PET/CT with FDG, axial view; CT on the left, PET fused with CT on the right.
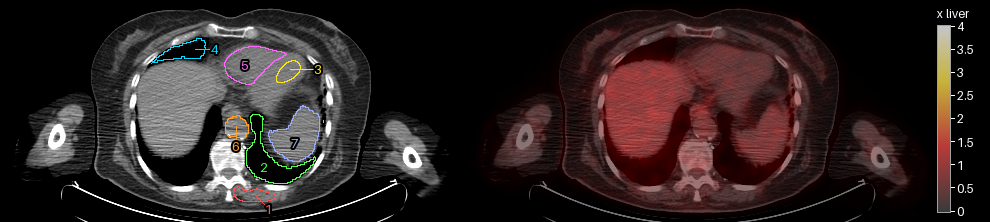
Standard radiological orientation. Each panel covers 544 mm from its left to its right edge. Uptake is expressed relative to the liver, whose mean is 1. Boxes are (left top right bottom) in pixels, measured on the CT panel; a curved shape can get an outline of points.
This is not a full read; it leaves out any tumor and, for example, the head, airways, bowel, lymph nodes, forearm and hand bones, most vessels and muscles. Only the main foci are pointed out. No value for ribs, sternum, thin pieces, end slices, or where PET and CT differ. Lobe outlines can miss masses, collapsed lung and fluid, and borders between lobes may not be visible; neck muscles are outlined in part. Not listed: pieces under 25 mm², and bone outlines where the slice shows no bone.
Level of the lung bases and upper abdomen.
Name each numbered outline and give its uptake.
1: left paraspinal muscles, about 0.3 x liver
2: lower lobe of the left lung, about 0.3 x liver
3: left ventricle
4: middle lobe of the right lung
5: right ventricle, about 0.6 x liver
6: aorta, about 0.7 x liver
7: spleen, about 0.8 x liver
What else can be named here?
Liver: (137 61 217 156); here 1.0 times the whole liver's mean
Lower lobe of the right lung: outline 214,106 219,109 221,126 210,142 203,172 186,185 165,181 142,158 137,137 152,156 165,160 182,159 191,154 199,144 206,118; about 0.5 x liver
Heart muscle: (251 54 305 108)
IVC: (210 84 226 101); about 0.8 x liver
Right paraspinal muscles: (190 187 224 200)
Left humerus: (403 147 420 168); about 0.2 x liver
Right humerus: (49 124 65 148); about 0.2 x liver
Sternum: (215 26 245 36)
Vertebrae (parts of two levels): (211 142 243 172) and (205 176 250 191) and (226 191 231 200); about 0.8 x liver
Right ribs: (144 51 159 64) and (132 72 139 87) and (130 95 135 108) and (131 121 134 138) and (138 156 152 179) and (171 186 194 191)
Left ribs: (308 57 319 67) and (326 75 332 88) and (327 93 332 105) and (326 121 330 135) and (310 153 323 173) and (265 185 288 190)